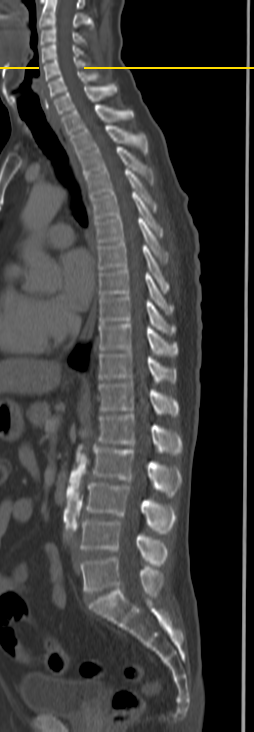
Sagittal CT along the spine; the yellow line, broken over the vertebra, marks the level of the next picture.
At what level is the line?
The line runs through the body of C5.
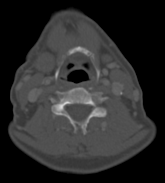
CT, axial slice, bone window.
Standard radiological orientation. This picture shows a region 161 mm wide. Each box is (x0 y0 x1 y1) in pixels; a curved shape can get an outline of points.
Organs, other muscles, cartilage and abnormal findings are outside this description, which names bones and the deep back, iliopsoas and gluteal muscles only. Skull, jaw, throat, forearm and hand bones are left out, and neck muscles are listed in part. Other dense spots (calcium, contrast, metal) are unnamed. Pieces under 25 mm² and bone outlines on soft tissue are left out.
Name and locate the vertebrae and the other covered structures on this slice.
Structures:
C5: (50 87 106 134)